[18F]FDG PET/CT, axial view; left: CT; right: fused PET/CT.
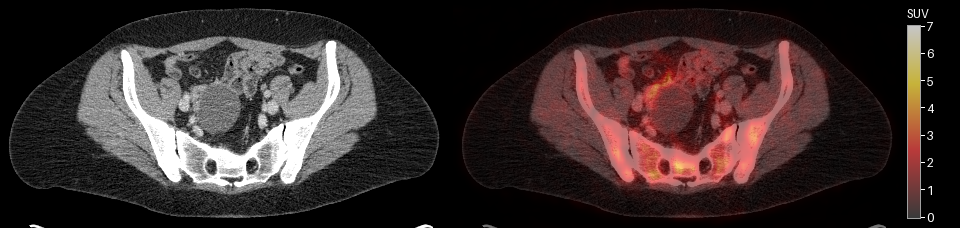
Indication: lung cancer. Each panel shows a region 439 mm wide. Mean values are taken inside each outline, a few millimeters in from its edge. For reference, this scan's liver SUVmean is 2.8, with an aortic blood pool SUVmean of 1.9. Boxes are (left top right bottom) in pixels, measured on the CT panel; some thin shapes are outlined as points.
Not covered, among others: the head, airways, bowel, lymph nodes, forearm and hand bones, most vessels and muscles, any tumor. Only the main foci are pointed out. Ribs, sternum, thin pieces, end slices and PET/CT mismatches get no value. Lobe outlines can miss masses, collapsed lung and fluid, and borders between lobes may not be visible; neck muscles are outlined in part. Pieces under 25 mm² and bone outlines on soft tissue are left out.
Pelvic level.
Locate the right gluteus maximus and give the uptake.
Outline 88,129 106,132 138,149 163,174 163,179 153,178 132,162 103,148 90,136; SUVmean 0.6.
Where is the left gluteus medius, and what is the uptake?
Outline 351,57 358,60 369,75 372,113 361,124 308,151 317,128 350,94 348,60; SUVmean 0.8.
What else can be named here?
Left gluteus minimus: (333 51 349 107)
Right deep back muscles: (204 183 224 190)
Right iliac artery: (184 94 189 99)
Sacrum: (177 126 284 188); SUVmean 2.7
Left iliac artery: (264 89 270 96)
Left iliac vein: (265 100 278 114)
Left ilium: outline 328,42 335,42 335,65 340,82 338,93 313,128 298,171 292,181 285,182 280,178 284,168 280,162 285,147 285,125 309,117 324,101 330,87 330,65 325,47; SUVmean 2.4
Right iliac vein: (179 98 189 110)
Right iliopsoas: (134 60 179 119); SUVmean 0.9
Right ilium: outline 122,51 126,51 132,60 133,85 139,104 173,129 175,153 179,160 178,181 168,178 160,167 147,131 125,99; SUVmean 2.1
Right gluteus minimus: outline 111,57 118,58 119,87 136,121 123,113 111,97 108,88; SUVmean 0.8
Left gluteus maximus: outline 350,134 355,135 356,141 346,153 312,173 304,173 311,157; SUVmean 0.6
Right gluteus medius: outline 99,62 107,66 107,97 123,117 144,132 150,151 121,134 87,124 80,116 83,89 91,69; SUVmean 0.8
Left iliopsoas: (270 52 329 117); SUVmean 1.0